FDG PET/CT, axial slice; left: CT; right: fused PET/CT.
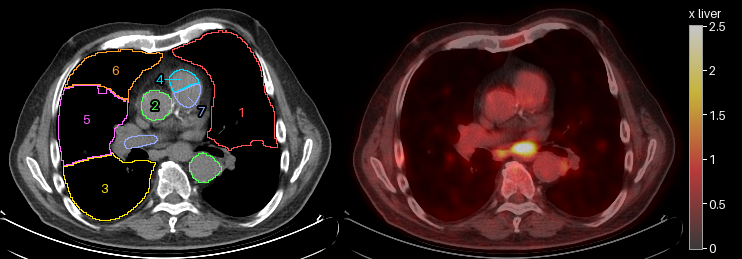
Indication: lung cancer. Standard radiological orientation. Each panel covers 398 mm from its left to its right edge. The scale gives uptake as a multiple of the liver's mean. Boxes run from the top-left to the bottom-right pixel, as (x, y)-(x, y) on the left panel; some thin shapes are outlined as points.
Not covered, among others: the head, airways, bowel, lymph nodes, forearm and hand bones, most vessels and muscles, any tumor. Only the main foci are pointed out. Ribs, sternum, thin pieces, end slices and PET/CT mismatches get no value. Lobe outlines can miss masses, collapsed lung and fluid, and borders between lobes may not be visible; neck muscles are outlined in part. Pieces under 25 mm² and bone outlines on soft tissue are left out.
The slice passes through the chest.
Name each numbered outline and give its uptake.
1: upper lobe of the left lung, about 0.2 x liver
2: aorta, about 0.7 x liver
3: lower lobe of the right lung, about 0.3 x liver
4: top of the right ventricular outflow tract or start of the pulmonary artery
5: middle lobe of the right lung, about 0.2 x liver
6: upper lobe of the right lung, about 0.1 x liver
7: pulmonary artery, about 0.8 x liver
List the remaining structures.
Lower lobe of the left lung: (202, 146)-(279, 216); about 0.3 x liver
Left paraspinal muscles: (178, 214)-(214, 233); about 0.4 x liver
Right paraspinal muscles: (135, 213)-(167, 233); about 0.4 x liver
Left scapula: outline (307, 139) (310, 139) (312, 142) (309, 156) (297, 177) (291, 181) (295, 170) (302, 160) (303, 149)
Right scapula: outline (27, 157) (36, 162) (42, 177) (50, 189) (49, 191) (32, 174) (27, 163)
Sternum: (149, 30)-(184, 51)
Vertebrae (parts of two levels): (158, 162)-(190, 198) and (153, 203)-(197, 214) and (169, 217)-(176, 231); about 0.8 x liver
Right ribs: outline (75, 62) (64, 81) (57, 109) (53, 114) (53, 101) (60, 78) (68, 67) and (51, 142)-(59, 167) and (54, 177)-(64, 192) and (64, 198)-(92, 226)
Left ribs: outline (258, 55) (263, 60) (268, 72) (273, 88) (272, 95) (268, 94) (266, 91) (264, 74) and (276, 121)-(284, 142) and (280, 152)-(288, 171) and outline (278, 191) (282, 193) (280, 199) (267, 216) (254, 225) (242, 225) (255, 221) (257, 214)
Focal uptake in the chest, near the midline, at (166, 141)-(192, 155): peak above the display maximum of 2.5 x liver.